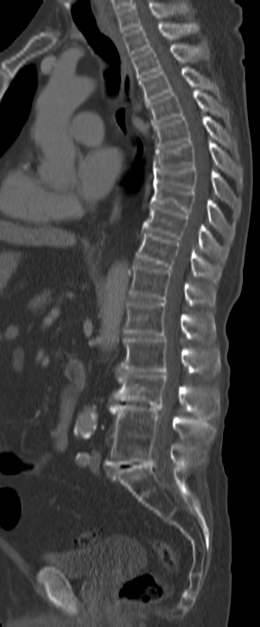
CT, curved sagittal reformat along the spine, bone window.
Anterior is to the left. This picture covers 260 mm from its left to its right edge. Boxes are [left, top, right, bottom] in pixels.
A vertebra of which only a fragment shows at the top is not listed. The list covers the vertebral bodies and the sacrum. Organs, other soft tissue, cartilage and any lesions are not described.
Vertebral bodies, top to bottom:
T1: [118, 8, 139, 29]
T2: [124, 30, 148, 53]
T3: [133, 52, 159, 74]
T4: [141, 74, 168, 98]
T5: [150, 96, 181, 122]
T6: [157, 120, 190, 146]
T7: [157, 144, 193, 167]
T8: [154, 170, 195, 188]
T9: [152, 184, 194, 210]
T10: [147, 208, 187, 236]
T11: [138, 235, 178, 266]
T12: [130, 267, 168, 296]
L1: [126, 303, 164, 332]
L2: [124, 339, 165, 371]
L3: [117, 375, 164, 406]
L4: [115, 405, 156, 437]
L5: [110, 435, 151, 464]
Sacrum and coccyx: [112, 459, 209, 614]